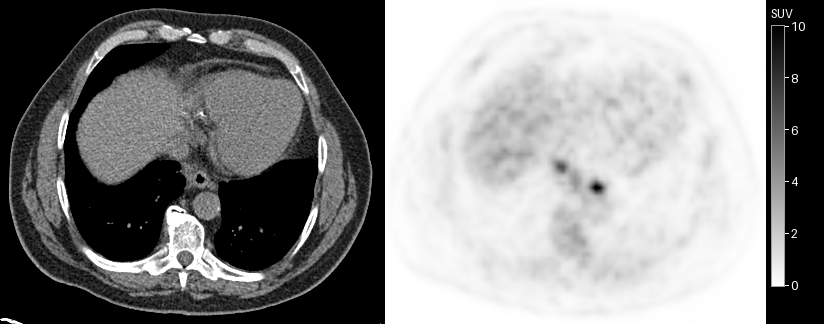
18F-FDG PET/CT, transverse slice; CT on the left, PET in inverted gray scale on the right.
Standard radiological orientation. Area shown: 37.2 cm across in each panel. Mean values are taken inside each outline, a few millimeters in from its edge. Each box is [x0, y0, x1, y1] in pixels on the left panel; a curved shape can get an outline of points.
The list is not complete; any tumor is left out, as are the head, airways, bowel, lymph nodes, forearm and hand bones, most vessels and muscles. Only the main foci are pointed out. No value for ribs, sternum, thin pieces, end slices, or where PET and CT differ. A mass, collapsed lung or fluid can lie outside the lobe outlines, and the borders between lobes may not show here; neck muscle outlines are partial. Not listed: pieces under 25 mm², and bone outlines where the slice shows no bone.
Lower chest and upper abdomen.
[{"structure": "liver", "location": "[78, 72, 184, 181]", "uptake": "SUVmean 2.5"}, {"structure": "left lower lobe", "location": "[215, 165, 312, 270]", "uptake": "SUVmean 0.8"}, {"structure": "right lower lobe", "location": "[64, 117, 184, 261]", "uptake": "SUVmean 0.7 away from the focus"}, {"structure": "right middle lobe", "location": "outline 125,45 167,47 141,64 114,74 106,87 90,97 80,115 71,116 93,69 108,52", "uptake": "SUVmean 0.4"}, {"structure": "left upper lobe", "location": "[281, 160, 317, 188]"}, {"structure": "myocardium", "location": "outline 273,80 292,83 300,94 303,108 297,131 274,164 254,175 236,173 222,162 213,148 216,126", "uptake": "SUVmean 1.5"}, {"structure": "left ventricle", "location": "[225, 88, 295, 159]", "uptake": "SUVmean 1.5"}, {"structure": "right ventricle", "location": "[193, 69, 272, 124]", "uptake": "SUVmean 1.7"}, {"structure": "aorta", "location": "[193, 191, 220, 219]", "uptake": "SUVmean 1.9"}, {"structure": "inferior vena cava", "location": "[161, 136, 187, 159]", "uptake": "SUVmean 1.7"}, {"structure": "left deep back muscles", "location": "[188, 274, 240, 293]", "uptake": "SUVmean 0.9"}, {"structure": "right deep back muscles", "location": "[127, 271, 177, 290]", "uptake": "SUVmean 0.9"}, {"structure": "sternum", "location": "[187, 34, 204, 42]"}, {"structure": "vertebrae (parts of two levels)", "location": "[150, 218, 217, 279] and [179, 273, 186, 285]", "uptake": "SUVmean 2.7"}, {"structure": "right ribs", "location": "[85, 51, 101, 73] and [58, 114, 67, 148] and [58, 180, 69, 219] and [158, 248, 165, 254] and outline 85,251 114,263 140,262 152,257 155,259 147,269 140,272 110,270 96,264"}, {"structure": "left ribs", "location": "[291, 66, 307, 93] and [319, 137, 326, 171] and [293, 208, 317, 253] and outline 206,250 222,264 239,273 261,276 250,281 222,277 205,260"}]
A focus of increased uptake lies in the chest, left of the midline, next to the aorta and the left lower lobe, at [204, 180, 220, 194]; peak above SUV 10, the top of the scale. There is a focus of increased uptake at the edge of the right lower lobe (peak SUV 6.9 in this picture), at [169, 161, 183, 173]. A focus of increased uptake lies in the chest, near the midline, next to the right lower lobe, at [186, 173, 191, 187]; peak SUV 4.2 in this picture.